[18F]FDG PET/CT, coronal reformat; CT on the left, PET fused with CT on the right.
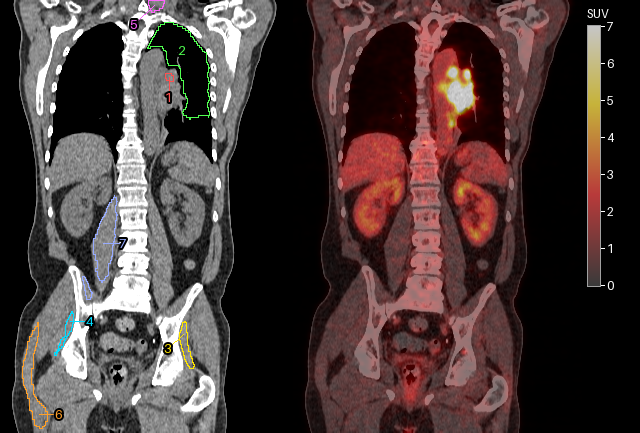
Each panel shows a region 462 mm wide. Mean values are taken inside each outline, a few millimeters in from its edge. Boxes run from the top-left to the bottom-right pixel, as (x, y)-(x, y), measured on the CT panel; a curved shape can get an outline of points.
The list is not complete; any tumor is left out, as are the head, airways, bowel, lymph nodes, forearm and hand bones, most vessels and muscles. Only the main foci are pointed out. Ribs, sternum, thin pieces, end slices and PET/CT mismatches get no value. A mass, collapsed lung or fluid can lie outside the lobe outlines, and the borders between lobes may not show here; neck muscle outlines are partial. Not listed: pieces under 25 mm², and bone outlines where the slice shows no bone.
The plane lies in the back part of the trunk.
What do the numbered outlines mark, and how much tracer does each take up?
1: pulmonary artery
2: upper lobe of the left lung, mean SUV 0.4
3: left gluteus minimus, mean SUV 0.8
4: right gluteus minimus
5: left paraspinal muscles, mean SUV 0.9
6: right gluteus maximus, mean SUV 0.6
7: right iliopsoas muscle, mean SUV 0.7
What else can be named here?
Left kidney: (160, 178)-(204, 246); mean SUV 2.8
Right kidney: (60, 176)-(110, 235); mean SUV 2.8
Liver: (49, 133)-(111, 190); mean SUV 2.2
Lower lobe of the left lung: (165, 112)-(211, 160); mean SUV 0.5
Lower lobe of the right lung: (50, 64)-(122, 160); mean SUV 0.5
Upper lobe of the right lung: (62, 22)-(122, 68); mean SUV 0.4
Spleen: (168, 141)-(215, 185); mean SUV 1.7
Stomach with its contents: (162, 152)-(174, 164)
Aorta: (140, 49)-(162, 155); mean SUV 2.0
Right paraspinal muscles: (119, 0)-(139, 16); mean SUV 0.9
Left gluteus medius: (186, 292)-(216, 374); mean SUV 0.7
Right gluteus medius: (36, 272)-(72, 350); mean SUV 0.6
Left psoas muscle: outline (148, 195) (150, 195) (155, 206) (169, 251) (169, 263) (171, 265) (169, 266) (169, 297) (167, 305) (169, 306) (179, 294) (185, 292) (182, 305) (171, 314) (168, 312) (166, 305) (159, 303) (154, 288) (152, 249) (149, 243) (150, 223) (147, 218) (149, 211); mean SUV 0.6
Left iliac bone and acetabulum: outline (195, 283) (199, 283) (201, 288) (185, 311) (177, 334) (177, 346) (182, 360) (182, 368) (168, 385) (152, 385) (158, 358) (163, 348) (163, 339) (159, 326) (164, 317) (172, 317) (181, 310); mean SUV 0.8
Left ischiopubic ramus: (132, 394)-(140, 404)
Right iliac bone and acetabulum: (62, 266)-(92, 378); mean SUV 0.8
Right ischiopubic ramus: (92, 390)-(100, 400)
Sacrum: (92, 292)-(149, 316) and (155, 317)-(158, 320); mean SUV 1.3
Left clavicle: (203, 0)-(227, 16); mean SUV 0.9
Right clavicle: (67, 2)-(80, 12)
Left femur: (181, 375)-(214, 411) and (172, 371)-(180, 380); mean SUV 0.5
Left humerus: (231, 6)-(254, 29); mean SUV 0.6
Left scapula: (207, 13)-(240, 72) and (228, 0)-(241, 8) and (223, 88)-(229, 111); mean SUV 0.8
Right scapula: outline (72, 13) (74, 13) (75, 17) (74, 27) (67, 31) (61, 31) (53, 43) (42, 86) (42, 111) (38, 113) (36, 108) (37, 79) (38, 73) (41, 67) (45, 65) (51, 50) (51, 26) (53, 24) (58, 26) (66, 24) (70, 20) and (41, 0)-(58, 6); mean SUV 0.8
Vertebrae (parts of 17 levels): (138, 0)-(147, 10) and (120, 7)-(123, 10) and (128, 13)-(163, 23) and (125, 22)-(149, 42) and (122, 41)-(143, 57) and (120, 54)-(137, 70) and (120, 71)-(133, 83) and (123, 86)-(129, 87) and (123, 99)-(130, 104) and (123, 109)-(133, 111) and (122, 114)-(135, 126) and (119, 129)-(140, 143) and (117, 146)-(143, 162) and (117, 165)-(146, 183) and (118, 187)-(146, 205) and (120, 208)-(146, 228) and (119, 231)-(146, 250) and (117, 253)-(147, 273) and (113, 276)-(147, 295); mean SUV 1.6
Right ribs: (101, 13)-(108, 18) and (115, 22)-(125, 29) and (73, 30)-(81, 40) and (122, 36)-(125, 42) and (64, 47)-(68, 55) and (56, 66)-(61, 74) and (52, 82)-(56, 91) and (50, 103)-(54, 113) and (48, 126)-(51, 136) and (46, 150)-(48, 160) and (45, 178)-(48, 188) and (48, 206)-(51, 215)
Left ribs: (161, 15)-(176, 21) and (187, 26)-(200, 36) and (148, 30)-(152, 36) and (207, 49)-(211, 57) and (210, 64)-(215, 72) and (210, 77)-(215, 85) and (210, 92)-(215, 100) and (210, 107)-(215, 117) and (211, 127)-(216, 138) and (211, 148)-(215, 160) and (216, 178)-(218, 188) and (213, 212)-(217, 220)
Increased uptake in or close to the left kidney lies at (165, 187)-(169, 194), (173, 184)-(175, 186) and (181, 232)-(184, 237); brightest of these: SUV up to 4.9 here.
Increased uptake in the chest, left of the midline, next to the aorta and the upper lobe of the left lung covers (146, 66)-(182, 126) (peak above the display maximum of SUV 7).